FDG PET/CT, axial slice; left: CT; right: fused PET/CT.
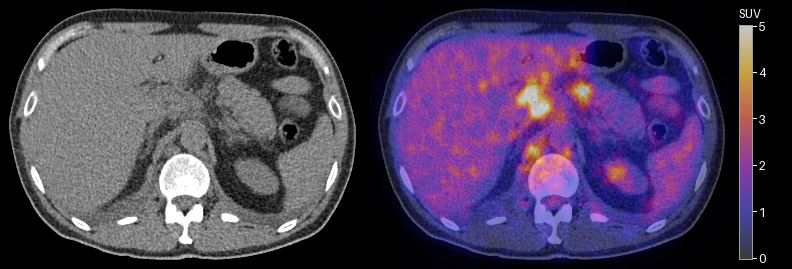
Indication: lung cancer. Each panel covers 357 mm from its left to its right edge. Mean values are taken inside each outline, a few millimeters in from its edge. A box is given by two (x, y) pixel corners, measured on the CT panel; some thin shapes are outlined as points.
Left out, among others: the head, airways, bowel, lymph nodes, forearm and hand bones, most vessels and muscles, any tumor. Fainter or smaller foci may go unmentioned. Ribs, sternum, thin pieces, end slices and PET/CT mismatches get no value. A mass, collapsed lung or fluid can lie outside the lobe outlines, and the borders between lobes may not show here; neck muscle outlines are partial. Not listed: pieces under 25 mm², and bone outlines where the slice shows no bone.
Abdomen.
Left adrenal: (219, 123)-(247, 145). Right adrenal at (140, 123)-(158, 159). Left kidney, (234, 158)-(278, 194), mean SUV 2.2, similar to the liver. The liver is at (31, 32)-(224, 211), mean SUV 2.0 outside the focus. The pancreas is at (217, 75)-(275, 137), mean SUV 1.4, below the liver. Spleen (277, 115)-(333, 208): mean SUV 1.9, similar to the liver. Stomach with its contents (200, 38)-(258, 74): mean SUV 0.9, below the liver. Aorta, (180, 123)-(205, 149), mean SUV 1.7, similar to the liver. IVC at (145, 106)-(165, 123). The portal or splenic vein is at (226, 118)-(242, 128) and (137, 86)-(148, 92). The left paraspinal muscles are at (192, 217)-(265, 248), mean SUV 0.6. Right paraspinal muscles (105, 217)-(178, 246): mean SUV 0.7. Vertebrae (parts of two levels) (160, 154)-(209, 222) and (195, 205)-(202, 220) and outline (190, 211) (194, 211) (199, 220) (190, 220) (186, 224) (186, 236) (191, 242) (180, 242) (184, 231) (183, 223) (170, 220) (170, 218) (173, 212) (180, 212) (183, 217) (186, 217): mean SUV 2.2. The right ribs are at (38, 60)-(42, 68) and (25, 92)-(36, 114) and (31, 166)-(44, 191) and (72, 217)-(88, 229) and (117, 218)-(134, 223). The left ribs are at (329, 96)-(341, 117) and (326, 161)-(336, 189) and (223, 213)-(238, 222) and (279, 220)-(296, 231).
Focal uptake at the edge of the liver, at (149, 82)-(180, 117): peak above the display maximum of SUV 5.
Further areas of uptake in the abdomen or pelvis: (206, 85)-(219, 99) and (160, 147)-(167, 153); brightest of these: peak above the display maximum of SUV 5.